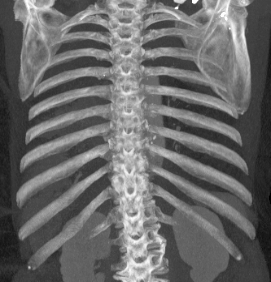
CT, coronal projection of the back half of the rib cage (maximum intensity).
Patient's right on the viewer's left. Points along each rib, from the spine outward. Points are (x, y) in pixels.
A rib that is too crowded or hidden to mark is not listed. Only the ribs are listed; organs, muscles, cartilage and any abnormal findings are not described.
Right 1st rib: (97, 10)
Right 2nd rib: (96, 19) (55, 31)
Right 3rd rib: (96, 36) (75, 36) (55, 41)
Right 4th rib: (97, 53) (76, 53) (55, 60)
Right 5th rib: (97, 72) (76, 73) (56, 80)
Right 6th rib: (98, 90) (77, 94) (57, 100)
Right 7th rib: (99, 111) (78, 115) (58, 122)
Right 8th rib: (99, 129) (78, 136) (57, 145)
Right 9th rib: (99, 151) (79, 161) (59, 172)
Right 10th rib: (100, 172) (80, 187) (62, 202)
Right 11th rib: (103, 196) (84, 215) (67, 233)
Right 12th rib: (107, 222) (88, 235)
Left 1st rib: (155, 8)
Left 2nd rib: (155, 18) (196, 24)
Left 3rd rib: (155, 34) (175, 31) (196, 35)
Left 4th rib: (155, 53) (176, 52) (197, 56)
Left 5th rib: (155, 71) (176, 73) (197, 78)
Left 6th rib: (156, 90) (177, 93) (198, 98)
Left 7th rib: (157, 110) (178, 114) (199, 120)
Left 8th rib: (158, 131) (178, 135) (199, 144)
Left 9th rib: (158, 150) (179, 160) (200, 171)
Left 10th rib: (158, 170) (180, 183) (203, 196)
Left 11th rib: (160, 191) (184, 209) (207, 226)
Left 12th rib: (164, 218)